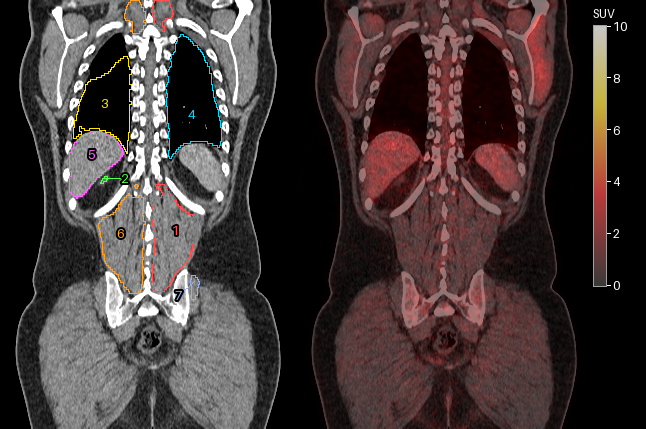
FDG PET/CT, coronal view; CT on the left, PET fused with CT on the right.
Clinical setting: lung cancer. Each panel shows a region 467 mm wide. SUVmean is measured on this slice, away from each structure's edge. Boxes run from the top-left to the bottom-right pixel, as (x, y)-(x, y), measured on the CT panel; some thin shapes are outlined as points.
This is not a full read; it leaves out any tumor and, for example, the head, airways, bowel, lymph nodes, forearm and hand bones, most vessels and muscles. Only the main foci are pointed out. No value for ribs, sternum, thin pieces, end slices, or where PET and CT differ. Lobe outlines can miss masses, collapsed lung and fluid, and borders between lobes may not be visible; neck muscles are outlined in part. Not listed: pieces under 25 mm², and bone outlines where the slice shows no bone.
The plane lies in the back part of the trunk.
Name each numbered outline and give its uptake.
1: left deep back muscles, SUVmean 1.0
2: right kidney
3: right lower lobe, SUVmean 0.5
4: left lower lobe, SUVmean 0.6
5: liver, SUVmean 2.4
6: right deep back muscles, SUVmean 0.9
7: left gluteus medius
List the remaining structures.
Right upper lobe: (88, 34)-(126, 80); SUVmean 0.6
Spleen: (179, 144)-(222, 190); SUVmean 2.2
Left gluteus maximus: (169, 281)-(253, 428); SUVmean 0.8
Right gluteus maximus: (43, 281)-(134, 428); SUVmean 0.8
Right gluteus medius: (92, 277)-(104, 302); SUVmean 0.6
Left ilium: (173, 270)-(189, 323); SUVmean 1.6
Right ilium: (105, 272)-(121, 327); SUVmean 1.6
Sacrum: outline (145, 279) (148, 281) (150, 291) (154, 294) (159, 294) (162, 298) (168, 294) (168, 301) (175, 305) (175, 316) (178, 321) (169, 317) (164, 307) (154, 297) (149, 293) (144, 293) (133, 308) (130, 309) (129, 316) (121, 323) (118, 323) (120, 307) (125, 304) (127, 298) (130, 300) (143, 291) and (138, 303)-(156, 316); SUVmean 1.6
Left clavicle: (212, 0)-(231, 6)
Left scapula: outline (235, 0) (249, 0) (251, 8) (250, 12) (242, 17) (230, 39) (237, 73) (236, 98) (233, 102) (236, 77) (232, 52) (227, 41) (212, 32) (214, 30) (219, 34) (227, 34) (232, 29) (239, 12); SUVmean 0.9
Right scapula: outline (56, 6) (61, 9) (62, 27) (68, 39) (79, 37) (86, 32) (86, 35) (82, 38) (73, 40) (65, 51) (58, 84) (61, 99) (60, 106) (57, 106) (57, 79) (60, 62) (65, 50) (65, 39) (52, 14); SUVmean 0.9
Vertebrae (parts of 16 levels): (143, 0)-(151, 6) and (146, 13)-(152, 21) and (166, 19)-(172, 27) and (143, 26)-(159, 36) and (131, 36)-(147, 50) and (154, 37)-(168, 48) and (138, 49)-(147, 59) and (155, 49)-(161, 61) and (141, 69)-(143, 78) and (154, 69)-(156, 78) and (138, 84)-(142, 98) and (153, 84)-(156, 96) and (139, 101)-(144, 113) and (152, 101)-(159, 115) and (140, 118)-(144, 126) and (153, 118)-(159, 126) and (138, 131)-(142, 141) and (154, 133)-(157, 143) and (135, 148)-(143, 173) and (151, 148)-(159, 173) and (155, 165)-(161, 181) and (130, 167)-(138, 181) and (143, 178)-(150, 194) and (134, 191)-(136, 196) and (145, 202)-(150, 216) and (144, 225)-(152, 239) and (145, 244)-(150, 254) and (143, 268)-(148, 276); SUVmean 1.3
Right ribs: outline (110, 22) (120, 22) (122, 25) (120, 27) (112, 27) (111, 29) (107, 29) (100, 35) (96, 36) (97, 32) (101, 29) (102, 26) (109, 24) and (124, 36)-(131, 44) and (84, 45)-(93, 57) and (129, 51)-(135, 57) and (78, 64)-(87, 74) and (132, 64)-(139, 76) and (132, 79)-(138, 91) and (73, 82)-(82, 93) and (132, 96)-(138, 108) and (69, 99)-(77, 110) and (132, 111)-(138, 121) and (68, 118)-(72, 128) and (131, 129)-(137, 138) and (65, 142)-(70, 153) and (128, 154)-(133, 160) and (63, 169)-(68, 181) and outline (126, 180) (125, 190) (114, 205) (104, 213) (95, 216) (95, 212) (103, 208) (105, 204) (114, 198) and (69, 199)-(75, 209)
Left ribs: outline (177, 19) (186, 19) (187, 21) (197, 24) (205, 36) (201, 35) (188, 25) (177, 25) and (169, 36)-(175, 42) and (163, 49)-(169, 59) and (207, 51)-(216, 61) and (159, 64)-(165, 76) and (213, 71)-(221, 81) and (158, 81)-(164, 91) and (217, 90)-(223, 100) and (158, 94)-(164, 106) and (219, 105)-(226, 117) and (159, 111)-(164, 121) and (222, 122)-(227, 134) and (160, 129)-(166, 138) and (223, 142)-(228, 153) and (161, 148)-(165, 156) and (223, 163)-(227, 175) and outline (166, 178) (172, 182) (179, 194) (187, 202) (201, 206) (204, 213) (193, 211) (185, 205) (166, 183) and (216, 191)-(222, 199)
Focal uptake at the level of the chest, 15 cm left of the midline, at (240, 64)-(245, 78): peak SUV 3.7 in this picture.